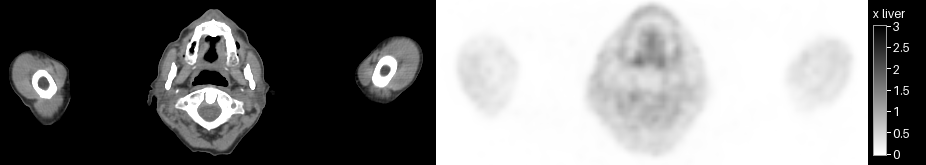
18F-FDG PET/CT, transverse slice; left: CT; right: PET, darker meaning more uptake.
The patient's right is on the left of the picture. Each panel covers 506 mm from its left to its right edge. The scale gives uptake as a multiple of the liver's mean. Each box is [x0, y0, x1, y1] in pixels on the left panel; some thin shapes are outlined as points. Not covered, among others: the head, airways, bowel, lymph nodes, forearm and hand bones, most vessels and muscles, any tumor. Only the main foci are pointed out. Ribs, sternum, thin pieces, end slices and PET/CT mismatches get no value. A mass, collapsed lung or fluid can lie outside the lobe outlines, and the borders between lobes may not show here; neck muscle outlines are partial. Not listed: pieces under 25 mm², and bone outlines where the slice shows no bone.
Level of the upper cervical spine.
Outlined structures:
- Left humerus: [373, 56, 396, 86]; about 0.3 x liver
- Right humerus: [32, 69, 55, 98]; about 0.4 x liver
- Cervical vertebrae (parts of two levels): outline 202,89 207,90 195,111 204,121 213,122 223,111 216,90 241,102 243,112 232,113 215,127 208,129 202,126 185,109 176,107 180,99 and [205, 90, 215, 103]; about 0.9 x liver
There is a focus of increased uptake at the level of the upper neck, near the midline, in front of the spine (up to 1.6 x liver), at [198, 57, 207, 64]. Focal uptake at the level of the upper neck, left of the midline, in front of the spine, at [222, 58, 227, 65]: up to 1.4 x liver.